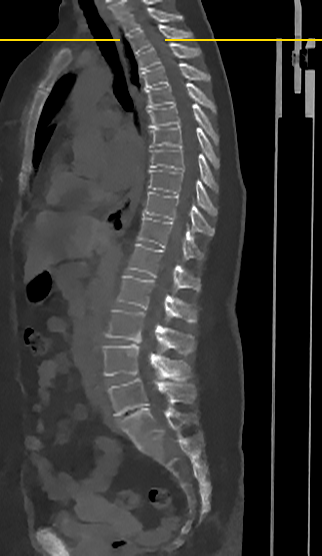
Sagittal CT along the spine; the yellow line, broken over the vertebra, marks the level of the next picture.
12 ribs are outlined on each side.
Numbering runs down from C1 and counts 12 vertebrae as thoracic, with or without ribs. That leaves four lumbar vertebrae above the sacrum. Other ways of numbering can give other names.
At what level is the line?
The line crosses the T2 vertebral body.
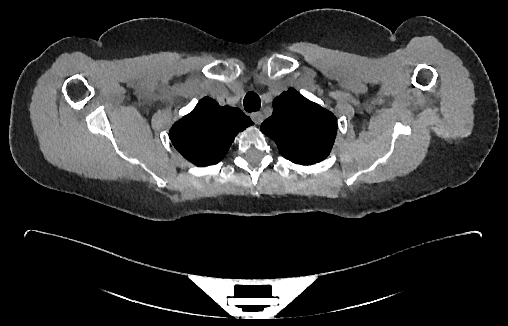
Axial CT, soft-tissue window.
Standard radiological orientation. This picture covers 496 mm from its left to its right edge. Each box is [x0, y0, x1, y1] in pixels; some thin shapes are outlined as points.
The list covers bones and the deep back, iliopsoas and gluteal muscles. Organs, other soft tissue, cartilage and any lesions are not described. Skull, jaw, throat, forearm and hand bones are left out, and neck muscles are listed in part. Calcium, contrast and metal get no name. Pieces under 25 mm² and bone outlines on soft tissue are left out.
| Structure | Location |
|---|---|
| T2 vertebra | [238, 127, 268, 152] and [235, 162, 245, 168] |
| part of T3 | [273, 162, 288, 175] and [219, 167, 235, 178] and [262, 156, 271, 164] and [235, 158, 246, 164] |
| left 1st rib | [300, 90, 322, 104] |
| left 2nd rib | [338, 116, 347, 132] |
| left 3rd rib | [276, 156, 336, 172] |
| right 1st rib | [178, 99, 197, 115] |
| right 2nd rib | [160, 131, 168, 149] |
| right 3rd rib | [188, 163, 223, 175] |
| left clavicle | [267, 55, 297, 77] |
| right clavicle | [203, 61, 238, 80] |
| left humerus | [413, 63, 438, 89] |
| right humerus | [61, 75, 92, 108] |
| left scapula | outline 398,122 409,127 409,134 397,138 392,154 387,160 348,184 348,178 369,169 388,154 |
| right scapula | outline 97,107 102,107 119,151 145,165 162,179 162,186 158,186 140,164 121,158 105,135 90,131 86,116 |
| left deep back muscles | [260, 170, 287, 190] |
| right deep back muscles | [220, 171, 250, 190] |